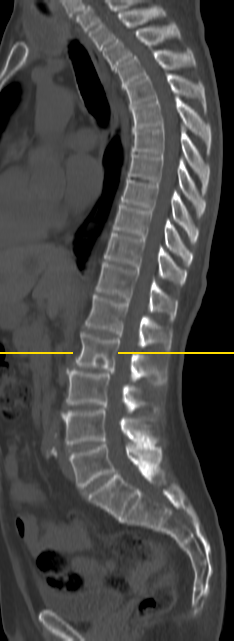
Sagittal CT along the spine; the yellow line, broken over the vertebra, marks the level of the next picture.
The line crosses the L2 vertebral body.
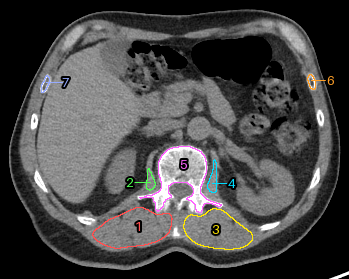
CT, axial slice, soft-tissue window.
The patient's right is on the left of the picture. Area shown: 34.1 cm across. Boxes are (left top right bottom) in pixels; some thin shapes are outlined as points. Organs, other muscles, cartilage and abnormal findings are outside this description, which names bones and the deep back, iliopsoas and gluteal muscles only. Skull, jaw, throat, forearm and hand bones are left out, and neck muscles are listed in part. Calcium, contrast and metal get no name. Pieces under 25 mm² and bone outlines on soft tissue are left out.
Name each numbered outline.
1: right deep back muscles
2: right psoas
3: left deep back muscles
4: left psoas
5: L2 vertebra
6: left 9th rib
7: right 9th rib
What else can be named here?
Left 10th rib: (317 111 323 125)
Left 11th rib: (310 170 318 187)
Left 12th rib: (259 223 278 229)
Right 10th rib: (31 114 36 128)
Right 11th rib: (35 172 45 191)
Right 12th rib: (78 217 94 223)